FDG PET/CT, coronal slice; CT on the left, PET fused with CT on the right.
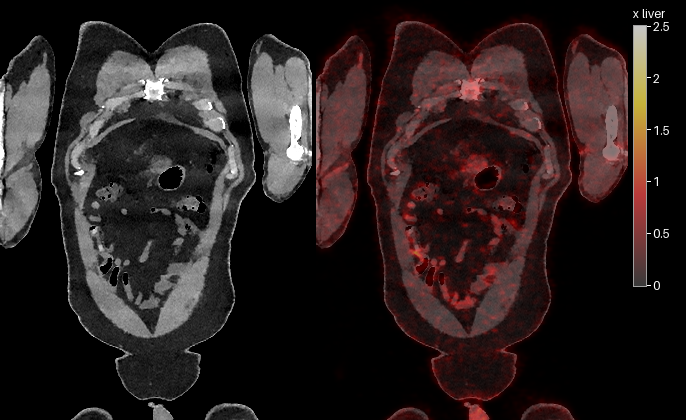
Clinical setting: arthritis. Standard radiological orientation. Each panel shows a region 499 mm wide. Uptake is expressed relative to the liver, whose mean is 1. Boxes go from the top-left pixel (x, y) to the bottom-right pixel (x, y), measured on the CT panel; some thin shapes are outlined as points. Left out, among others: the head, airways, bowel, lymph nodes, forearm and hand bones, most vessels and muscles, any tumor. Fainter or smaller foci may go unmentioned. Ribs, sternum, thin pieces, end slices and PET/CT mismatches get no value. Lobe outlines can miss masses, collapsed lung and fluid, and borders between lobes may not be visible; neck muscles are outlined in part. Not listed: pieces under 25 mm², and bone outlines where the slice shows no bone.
The plane lies in the front part of the trunk.
Liver: (156, 161) to (170, 171). Stomach, (156, 164) to (185, 189), mean uptake 0.2 times the liver's. Left humerus, (287, 104) to (303, 159), mean uptake 0.2 times the liver's. The right humerus is at (0, 144) to (3, 159). The sternum is at (144, 77) to (162, 99).